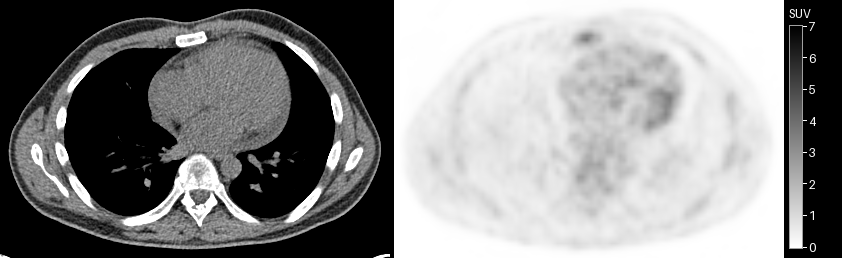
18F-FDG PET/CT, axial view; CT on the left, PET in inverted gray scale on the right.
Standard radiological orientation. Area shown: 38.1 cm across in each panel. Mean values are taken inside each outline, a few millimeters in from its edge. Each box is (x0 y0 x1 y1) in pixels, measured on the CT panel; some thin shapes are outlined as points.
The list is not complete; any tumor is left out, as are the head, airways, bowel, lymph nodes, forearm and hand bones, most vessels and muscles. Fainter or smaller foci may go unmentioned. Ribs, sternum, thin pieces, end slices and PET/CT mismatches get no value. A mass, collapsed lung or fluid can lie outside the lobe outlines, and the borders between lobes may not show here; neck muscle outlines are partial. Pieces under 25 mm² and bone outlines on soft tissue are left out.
The slice passes through the chest.
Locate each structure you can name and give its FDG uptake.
On this slice:
- Left lower lobe: (229 125 333 216); SUVmean 0.7
- Right lower lobe: (64 108 180 215); SUVmean 0.7
- Right middle lobe: (68 50 177 116); SUVmean 0.5
- Left upper lobe: (274 43 333 136); SUVmean 0.5
- Myocardium: outline 257,53 276,57 287,74 287,113 281,126 268,136 246,129 267,125 277,110 277,76 268,62 255,62 236,86 214,92 238,63; SUVmean 1.8
- Left atrium: (181 108 244 149); SUVmean 1.4
- Right atrium: (149 70 202 121); SUVmean 1.3
- Left ventricle: (211 62 277 127); SUVmean 2.0
- Right ventricle: (185 43 257 92); SUVmean 1.6
- Aorta: (220 156 242 179); SUVmean 1.6
- Left deep back muscles: (205 211 245 235); SUVmean 0.7
- Right deep back muscles: (157 211 194 235); SUVmean 0.6
- Left scapula: (345 148 362 170)
- Right scapula: outline 35,144 41,149 44,168 65,188 67,195 34,161 31,149
- Sternum: (175 31 206 46)
- Vertebrae (parts of two levels): (211 167 217 187) and (180 171 187 187) and (181 194 193 204) and (206 196 216 206) and (186 205 213 224)
- Right ribs: (68 65 90 92) and (57 108 65 129) and (57 143 68 164) and (71 176 93 207) and outline 176,181 182,192 167,212 145,223 125,223 125,220 145,214 161,204 172,192
- Left ribs: (288 42 317 72) and (331 96 341 122) and (326 142 339 169) and outline 220,186 223,187 227,197 257,223 243,220 234,215 216,194 and outline 315,190 319,190 319,193 311,206 293,221 285,221 292,211